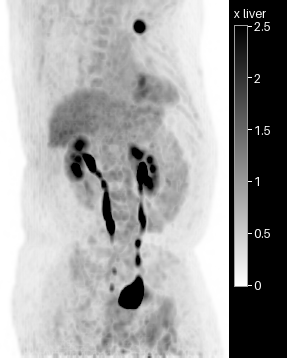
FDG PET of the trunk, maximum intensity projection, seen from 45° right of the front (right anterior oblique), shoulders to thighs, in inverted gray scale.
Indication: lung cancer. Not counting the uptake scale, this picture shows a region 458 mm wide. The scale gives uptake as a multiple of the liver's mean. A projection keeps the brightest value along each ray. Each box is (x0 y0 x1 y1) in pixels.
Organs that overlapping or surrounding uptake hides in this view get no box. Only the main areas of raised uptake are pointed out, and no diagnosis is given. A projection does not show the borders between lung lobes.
[{"structure": "heart", "location": "(100 69 177 115)", "uptake": "peak uptake 1.9 times the liver's mean"}, {"structure": "liver", "location": "(43 88 156 155)", "uptake": "projected value about 1.2 x the liver's mean"}, {"structure": "right kidney", "location": "(62 135 97 195)", "uptake": "peak over 2.5 x liver, where the scale ends"}, {"structure": "left kidney", "location": "(122 142 163 203)", "uptake": "peak over 2.5 x liver, where the scale ends"}, {"structure": "urinary bladder", "location": "(108 274 146 318)", "uptake": "peak over 2.5 x liver, where the scale ends"}]
There is a focus of increased uptake in the left lung field, in or next to the left upper lobe (peak over 2.5 x liver, where the scale ends), at (133 19 146 34).
Further increased uptake at (138 204 146 230), (134 254 141 265) and (134 239 141 248) (brightest of these: peak over 2.5 x liver, where the scale ends) lies outside the named organs, though on this projection it may overlap them. There is also increased uptake at (100 179 115 235) on this projection (peak over 2.5 x liver, where the scale ends).